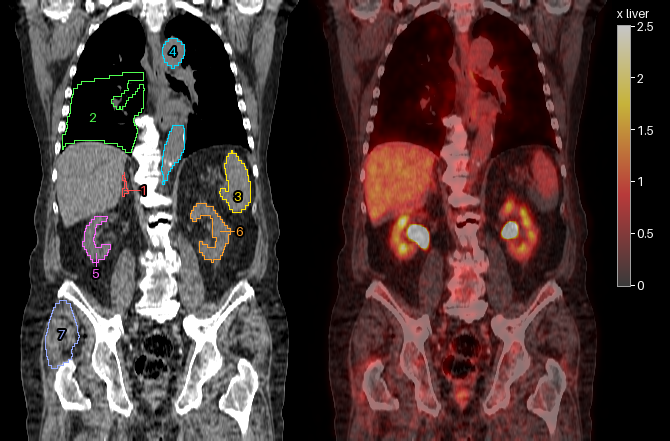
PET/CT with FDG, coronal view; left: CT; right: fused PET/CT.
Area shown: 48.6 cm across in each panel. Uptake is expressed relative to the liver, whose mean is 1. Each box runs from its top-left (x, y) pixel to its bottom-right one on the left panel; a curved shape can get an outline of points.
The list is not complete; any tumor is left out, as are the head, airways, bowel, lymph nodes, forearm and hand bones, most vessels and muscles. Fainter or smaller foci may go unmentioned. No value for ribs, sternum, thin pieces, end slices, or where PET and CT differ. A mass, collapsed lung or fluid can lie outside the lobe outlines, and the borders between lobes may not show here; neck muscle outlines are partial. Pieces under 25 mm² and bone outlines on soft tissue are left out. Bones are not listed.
The plane lies in the back part of the trunk.
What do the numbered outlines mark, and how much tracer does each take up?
1: right adrenal gland
2: right lower lobe, mean uptake 0.3 times the liver's
3: spleen, mean uptake 0.5 times the liver's
4: aorta, mean uptake 0.7 times the liver's
5: right kidney, mean uptake 1.4 times the liver's
6: left kidney, mean uptake 1.1 times the liver's
7: right gluteus medius, mean uptake 0.3 times the liver's
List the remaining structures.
Liver: (57, 141) to (125, 227); here 1.1 times the whole liver's mean
Left lower lobe: (184, 84) to (248, 155); mean uptake 0.2 times the liver's
Left upper lobe: (165, 13) to (234, 90); mean uptake 0.2 times the liver's
Right upper lobe: (72, 13) to (144, 87); mean uptake 0.2 times the liver's
Portal and splenic vein: (212, 172) to (217, 177)
Pulmonary artery: (176, 69) to (193, 83); mean uptake 0.7 times the liver's
Left gluteus medius: (235, 300) to (266, 356); mean uptake 0.2 times the liver's
Left gluteus minimus: (217, 313) to (235, 359); mean uptake 0.2 times the liver's
Right gluteus minimus: (72, 307) to (94, 362); mean uptake 0.3 times the liver's
Left iliopsoas: outline (181, 238) (190, 247) (195, 256) (202, 288) (202, 302) (214, 303) (222, 294) (229, 291) (229, 296) (224, 306) (214, 315) (211, 315) (210, 318) (198, 318) (196, 313) (191, 312) (179, 296) (179, 275) (182, 265) (179, 252); mean uptake 0.2 times the liver's
Right iliopsoas: (85, 250) to (134, 318); mean uptake 0.2 times the liver's
Increased uptake in or close to the left kidney lies at (193, 222) to (209, 237); peak over 2.5 x liver, where the scale ends. On PET there is increased uptake at (92, 219) to (96, 224), (93, 244) to (96, 249) and (100, 225) to (120, 246), in or next to the right kidney (brightest of these: peak over 2.5 x liver, where the scale ends).